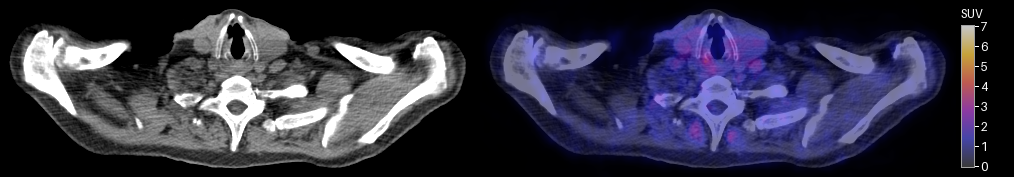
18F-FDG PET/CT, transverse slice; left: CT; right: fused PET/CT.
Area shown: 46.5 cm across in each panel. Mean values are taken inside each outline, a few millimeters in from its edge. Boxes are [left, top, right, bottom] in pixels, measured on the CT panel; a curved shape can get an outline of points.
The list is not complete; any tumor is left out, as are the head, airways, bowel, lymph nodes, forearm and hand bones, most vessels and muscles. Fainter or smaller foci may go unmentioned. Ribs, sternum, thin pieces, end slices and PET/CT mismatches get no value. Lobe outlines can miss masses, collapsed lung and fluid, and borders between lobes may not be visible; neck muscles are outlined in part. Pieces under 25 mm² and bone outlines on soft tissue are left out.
The slice passes through the thoracic inlet.
| Structure | Location | Uptake |
|---|---|---|
| left deep back muscles | [244, 122, 271, 147] | SUVmean 1.6 |
| right deep back muscles | [197, 118, 228, 144] | SUVmean 1.8 |
| left clavicle | [333, 42, 394, 72] | SUVmean 0.8 |
| right clavicle | [54, 39, 128, 68] | SUVmean 0.7 |
| left scapula | outline 428,38 434,40 442,53 444,83 436,91 424,94 398,111 374,140 359,142 358,139 399,100 426,80 426,65 414,54 and [323, 118, 338, 145] | SUVmean 0.7 |
| right scapula | [24, 31, 76, 115] | SUVmean 0.6 |
| vertebrae (parts of three levels) | [221, 76, 249, 87] and outline 249,88 258,101 265,102 265,106 259,114 246,121 234,151 230,147 234,136 226,119 214,110 198,107 206,99 216,98 223,90 239,95 and [263, 119, 274, 129] | SUVmean 1.1 |
| right rib | [175, 93, 202, 106] | - |
| left ribs | [262, 85, 306, 97] and [274, 108, 325, 128] | - |
There is a focus of increased uptake in the lower neck, near the midline (peak SUV 3.3 in this picture), at [224, 57, 228, 63].